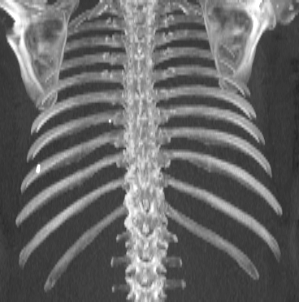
CT, coronal projection of the back half of the rib cage (maximum intensity).
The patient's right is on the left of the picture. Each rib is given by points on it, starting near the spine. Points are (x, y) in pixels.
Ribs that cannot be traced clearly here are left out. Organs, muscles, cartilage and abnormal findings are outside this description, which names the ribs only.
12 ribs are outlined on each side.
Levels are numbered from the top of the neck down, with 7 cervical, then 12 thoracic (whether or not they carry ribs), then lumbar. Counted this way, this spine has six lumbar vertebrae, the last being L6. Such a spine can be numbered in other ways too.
Right 3rd rib: (111, 24)
Right 4th rib: (111, 41) (90, 41) (69, 46)
Right 5th rib: (110, 58) (89, 59) (68, 64)
Right 6th rib: (110, 75) (89, 76) (68, 81)
Right 7th rib: (110, 97) (89, 98) (69, 103)
Right 8th rib: (111, 117) (91, 120) (70, 127)
Right 9th rib: (112, 137) (92, 145) (71, 155)
Right 10th rib: (113, 158) (93, 169) (73, 180)
Right 11th rib: (115, 184) (94, 194) (75, 207)
Right 12th rib: (117, 213) (96, 228) (76, 248)
Left 3rd rib: (169, 20)
Left 4th rib: (170, 36) (190, 34)
Left 5th rib: (169, 52) (190, 51) (210, 56)
Left 6th rib: (168, 72) (189, 70) (210, 72)
Left 7th rib: (168, 93) (189, 90) (210, 92)
Left 8th rib: (169, 111) (190, 110) (211, 113)
Left 9th rib: (170, 132) (191, 133) (212, 138)
Left 10th rib: (171, 155) (192, 158) (214, 164)
Left 11th rib: (173, 182) (194, 191) (216, 202)
Left 12th rib: (175, 215) (196, 229) (217, 240)